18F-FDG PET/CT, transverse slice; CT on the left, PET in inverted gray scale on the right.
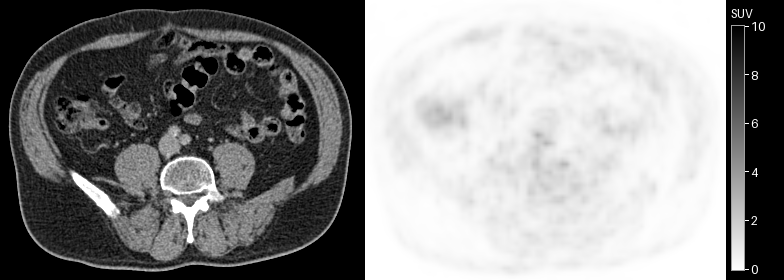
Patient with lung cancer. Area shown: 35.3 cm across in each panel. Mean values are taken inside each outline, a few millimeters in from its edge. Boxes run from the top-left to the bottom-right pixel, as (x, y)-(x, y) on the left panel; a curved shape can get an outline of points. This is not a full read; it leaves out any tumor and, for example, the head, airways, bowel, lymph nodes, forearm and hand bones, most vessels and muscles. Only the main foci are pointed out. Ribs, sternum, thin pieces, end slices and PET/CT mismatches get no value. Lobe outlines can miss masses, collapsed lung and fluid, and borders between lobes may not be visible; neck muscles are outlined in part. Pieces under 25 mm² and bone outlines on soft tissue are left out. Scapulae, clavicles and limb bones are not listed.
Level of the iliac crests.
On this slice:
- Left iliac artery: (179, 134)-(190, 144)
- Right iliac artery: (168, 126)-(179, 136)
- Right iliac vein: (160, 139)-(170, 153)
- Left deep back muscles: (197, 206)-(269, 253); SUVmean 0.7
- Right deep back muscles: (122, 212)-(184, 256); SUVmean 0.7
- Left psoas: (214, 143)-(252, 188); SUVmean 1.0
- Right psoas: (117, 145)-(158, 193); SUVmean 1.0
- Right hip bone: outline (69, 171) (78, 172) (104, 192) (118, 208) (116, 218) (109, 216) (77, 185); SUVmean 0.8
- Vertebra: (160, 157)-(222, 242); SUVmean 1.5